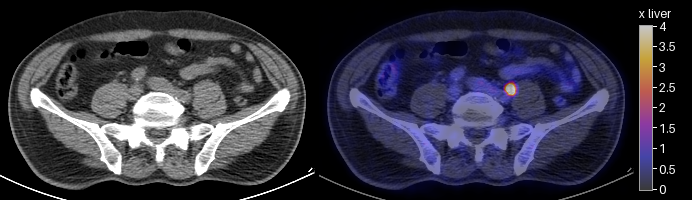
[18F]FDG PET/CT, axial slice; CT on the left, PET fused with CT on the right.
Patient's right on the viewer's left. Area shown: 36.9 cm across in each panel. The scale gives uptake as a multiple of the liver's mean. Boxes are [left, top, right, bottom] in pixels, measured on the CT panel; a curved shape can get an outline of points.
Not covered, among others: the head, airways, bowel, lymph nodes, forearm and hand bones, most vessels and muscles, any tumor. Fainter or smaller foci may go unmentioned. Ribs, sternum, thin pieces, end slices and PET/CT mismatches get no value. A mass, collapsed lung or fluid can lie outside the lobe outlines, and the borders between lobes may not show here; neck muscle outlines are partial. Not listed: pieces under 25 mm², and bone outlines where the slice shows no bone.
The slice passes through the pelvis.
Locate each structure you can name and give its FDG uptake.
| Structure | Location | Uptake |
|---|---|---|
| left iliac artery | [173, 84, 190, 100] | - |
| right iliac artery | [131, 67, 144, 81] | - |
| left iliac vein | [148, 77, 180, 98] | mean uptake 0.9 times the liver's |
| right common iliac vein | [128, 84, 140, 99] | - |
| left deep back muscles | [165, 151, 192, 176] | mean uptake 0.3 times the liver's |
| right deep back muscles | [123, 148, 153, 176] | mean uptake 0.3 times the liver's |
| right gluteus maximus | [86, 161, 99, 166] | - |
| left gluteus medius | [218, 113, 276, 157] | mean uptake 0.2 times the liver's |
| right gluteus medius | [42, 111, 98, 154] | mean uptake 0.3 times the liver's |
| left iliopsoas | [191, 82, 256, 122] | mean uptake 0.2 times the liver's outside the focus |
| right psoas | [92, 83, 126, 116] | mean uptake 0.3 times the liver's |
| right iliacus | [62, 108, 98, 121] | - |
| left ilium | outline 279,92 287,97 287,103 282,110 270,112 230,130 218,143 213,159 205,171 200,174 196,172 196,157 218,124 239,121 253,114 | mean uptake 0.6 times the liver's |
| right ilium | outline 33,89 37,89 67,115 96,124 120,155 119,173 112,171 101,159 101,150 87,131 41,106 35,106 31,100 | mean uptake 0.7 times the liver's |
| sacrum | [101, 120, 158, 147] and [171, 124, 213, 148] and [157, 142, 166, 152] | mean uptake 0.7 times the liver's |
| vertebra | [134, 93, 183, 116] and [136, 135, 139, 143] and [166, 136, 178, 144] | mean uptake 0.6 times the liver's |
There is a focus of increased uptake at the edge of the left iliopsoas (peak above 4 times the liver's mean, the top of the scale), at [185, 82, 196, 95].